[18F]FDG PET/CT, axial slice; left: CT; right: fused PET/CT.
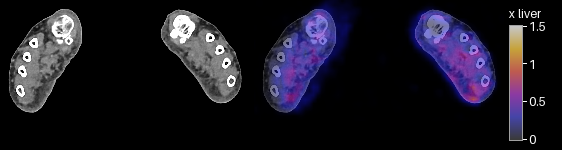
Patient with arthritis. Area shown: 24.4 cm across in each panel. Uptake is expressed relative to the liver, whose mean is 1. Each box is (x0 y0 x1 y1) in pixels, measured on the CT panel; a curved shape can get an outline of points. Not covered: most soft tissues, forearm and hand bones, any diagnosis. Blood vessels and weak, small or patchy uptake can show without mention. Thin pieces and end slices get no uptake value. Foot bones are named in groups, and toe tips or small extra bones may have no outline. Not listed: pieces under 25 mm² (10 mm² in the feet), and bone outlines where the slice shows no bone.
The slice passes through the ankles or feet.
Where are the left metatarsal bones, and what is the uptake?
At (171 15 195 41) and (216 45 230 69) and (227 75 235 86) and (205 33 215 41); mean uptake 0.1 times the liver's.
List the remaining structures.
Right metatarsal bones: (50 15 72 43) and (18 38 37 77) and (16 85 25 97); mean uptake 0.3 times the liver's